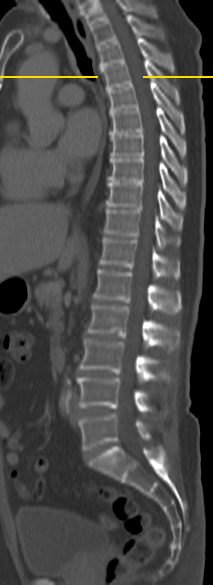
The yellow line on this side view shows where the following axial slice lies.
Level: T5.
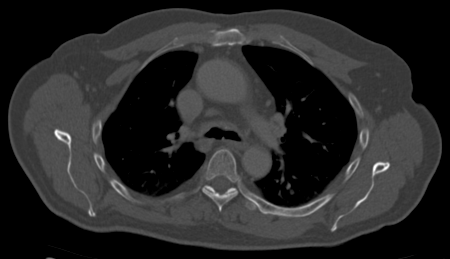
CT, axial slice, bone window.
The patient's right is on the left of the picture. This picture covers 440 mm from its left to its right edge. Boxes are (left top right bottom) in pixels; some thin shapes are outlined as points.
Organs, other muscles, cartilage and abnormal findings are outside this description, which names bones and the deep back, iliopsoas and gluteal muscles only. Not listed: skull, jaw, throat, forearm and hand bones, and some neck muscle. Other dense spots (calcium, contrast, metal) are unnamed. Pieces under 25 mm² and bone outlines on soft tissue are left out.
Structures:
- T5 vertebra: (205 150 238 181) and outline 204,187 219,194 232,193 236,190 236,195 228,199 219,210 216,202 202,192
- Part of T6: (247 202 255 209) and (205 185 213 190) and (227 188 235 192)
- Sternum: (208 29 245 45)
- Left scapula: outline 378,161 388,162 388,168 374,177 373,186 367,197 349,214 342,216 337,221 335,229 332,230 337,218 349,211 368,191 371,185 372,167
- Right scapula: outline 56,129 67,132 71,138 70,174 76,186 87,196 94,215 89,214 87,198 75,187 67,172 68,147 55,136
- Left deep back muscles: (225 202 263 226)
- Right deep back muscles: (176 197 213 221)
- Right ribs: (139 39 176 70) and (93 120 101 142) and (94 154 104 172) and (111 180 136 201) and (174 194 185 199)
- Left ribs: (278 37 312 64) and (348 94 363 116) and (359 130 367 149) and (344 157 360 181) and outline 239,179 249,192 282,208 303,207 328,194 332,196 307,215 265,213 241,193 237,186